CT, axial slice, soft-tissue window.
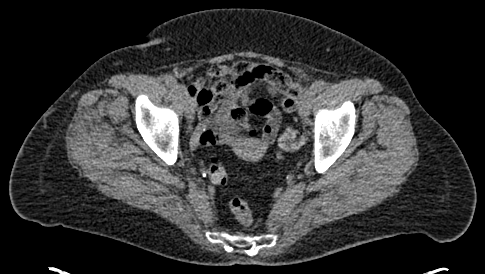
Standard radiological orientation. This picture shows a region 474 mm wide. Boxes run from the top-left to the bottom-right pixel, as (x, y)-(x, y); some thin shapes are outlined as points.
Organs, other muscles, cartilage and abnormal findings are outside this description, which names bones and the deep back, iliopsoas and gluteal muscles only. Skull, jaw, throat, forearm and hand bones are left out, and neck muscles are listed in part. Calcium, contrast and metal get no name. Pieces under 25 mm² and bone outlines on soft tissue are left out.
The slice passes through the pelvis.
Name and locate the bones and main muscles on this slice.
[{"structure": "left ilium and acetabulum", "location": "(314, 102)-(355, 171)"}, {"structure": "right ilium and acetabulum", "location": "(136, 95)-(178, 164)"}, {"structure": "sacrum", "location": "(205, 231)-(275, 254)"}, {"structure": "left gluteus maximus", "location": "(284, 175)-(395, 242)"}, {"structure": "right gluteus maximus", "location": "outline (105, 169) (135, 175) (178, 195) (192, 208) (200, 222) (203, 241) (191, 239) (180, 225) (166, 216) (104, 193) (91, 181) (87, 171)"}, {"structure": "left gluteus medius", "location": "(328, 108)-(412, 182)"}, {"structure": "right gluteus medius", "location": "(68, 106)-(166, 179)"}, {"structure": "left gluteus minimus", "location": "outline (367, 102) (377, 108) (372, 133) (357, 150) (342, 159) (361, 128) (362, 108)"}, {"structure": "right gluteus minimus", "location": "outline (116, 98) (123, 100) (130, 125) (153, 154) (145, 153) (133, 144) (111, 122) (108, 106)"}, {"structure": "left iliopsoas", "location": "(316, 80)-(368, 107)"}, {"structure": "right iliopsoas", "location": "(124, 75)-(180, 111)"}]